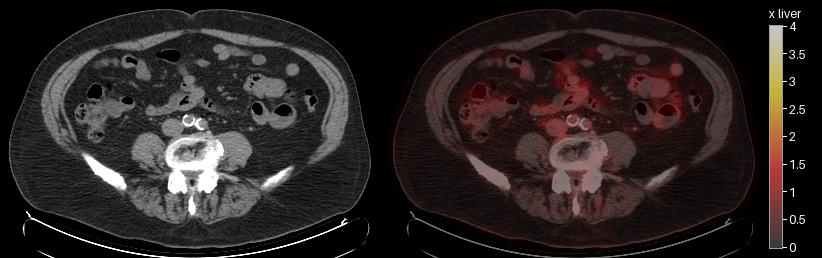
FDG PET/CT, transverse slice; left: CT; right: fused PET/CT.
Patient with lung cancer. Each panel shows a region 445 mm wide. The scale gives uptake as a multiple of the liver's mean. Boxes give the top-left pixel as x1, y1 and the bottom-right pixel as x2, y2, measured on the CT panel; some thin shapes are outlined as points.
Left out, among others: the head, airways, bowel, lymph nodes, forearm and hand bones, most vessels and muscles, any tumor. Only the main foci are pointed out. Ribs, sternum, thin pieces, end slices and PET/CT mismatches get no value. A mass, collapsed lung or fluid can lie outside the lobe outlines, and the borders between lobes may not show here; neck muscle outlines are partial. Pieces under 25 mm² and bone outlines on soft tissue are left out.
Lower abdomen, at the iliac crests.
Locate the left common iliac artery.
At x1=196 y1=118 x2=206 y2=129.
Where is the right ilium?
Outline 90,159 117,174 124,187 116,187 104,180 93,170 89,163.
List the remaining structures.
Right common iliac artery: x1=183 y1=114 x2=195 y2=126
Vertebrae (parts of two levels): outline 190,162 195,162 197,165 207,163 217,173 235,179 222,176 211,187 207,178 201,178 205,171 203,168 177,168 and x1=168 y1=172 x2=183 y2=190 and x1=199 y1=179 x2=210 y2=192 and x1=172 y1=180 x2=185 y2=192 and x1=189 y1=199 x2=194 y2=213
Left psoas: x1=221 y1=133 x2=248 y2=167; mean uptake 0.2 times the liver's
Right psoas: x1=135 y1=134 x2=162 y2=166; mean uptake 0.2 times the liver's
Left deep back muscles: x1=199 y1=186 x2=256 y2=221; mean uptake 0.3 times the liver's
Inferior vena cava: x1=162 y1=118 x2=181 y2=134; mean uptake 0.7 times the liver's
Left ilium: x1=268 y1=169 x2=287 y2=182
Right deep back muscles: x1=130 y1=189 x2=186 y2=221; mean uptake 0.2 times the liver's